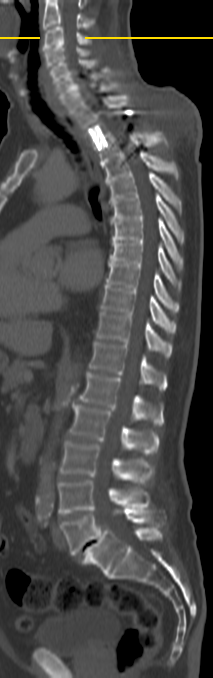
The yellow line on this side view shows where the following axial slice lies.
The slice is at C3.
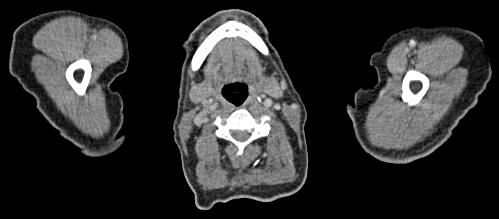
Transverse CT slice, soft-tissue window.
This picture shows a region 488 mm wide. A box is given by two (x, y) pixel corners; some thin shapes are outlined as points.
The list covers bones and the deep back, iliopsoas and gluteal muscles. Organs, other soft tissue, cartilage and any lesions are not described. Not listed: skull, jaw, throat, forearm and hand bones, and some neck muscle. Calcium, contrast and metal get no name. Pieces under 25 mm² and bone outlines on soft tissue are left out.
C3 vertebra at outline (239, 110) (246, 110) (256, 125) (262, 123) (262, 117) (269, 117) (263, 122) (264, 127) (269, 125) (266, 135) (245, 144) (241, 153) (237, 144) (216, 133) (219, 127) (215, 123) (220, 117) (220, 124) (224, 127) (228, 117). Left humerus: (403, 70)-(428, 104). The right humerus is at (66, 58)-(90, 94).